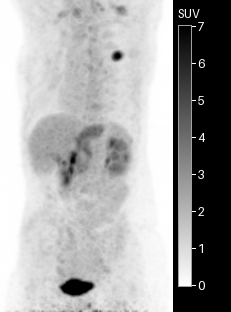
MIP of an FDG PET scan, left anterior oblique view, rotated 45°, from the shoulders to the upper thighs; darker means more uptake.
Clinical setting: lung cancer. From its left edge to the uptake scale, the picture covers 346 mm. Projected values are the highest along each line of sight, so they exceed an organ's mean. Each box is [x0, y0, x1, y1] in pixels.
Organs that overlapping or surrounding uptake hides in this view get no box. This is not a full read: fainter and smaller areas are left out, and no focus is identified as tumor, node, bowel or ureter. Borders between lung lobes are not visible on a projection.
The liver is at [26, 113, 89, 183], around SUV 2.3 as projected. Stomach with its contents, [57, 122, 108, 186], SUV up to 4.4 here. The left kidney is at [100, 136, 134, 185], SUV up to 5.2 here. Right kidney, [53, 148, 82, 197], peak above the display maximum of SUV 7. Bladder [57, 275, 96, 297]: peak above the display maximum of SUV 7.
A focus of increased uptake lies in the left lung field, in or next to the upper lobe of the left lung, at [110, 50, 124, 62]; peak above the display maximum of SUV 7. There is a focus of increased uptake in the lower neck, left of the midline (SUV up to 4.0 here), at [114, 5, 124, 14]. A focus of increased uptake lies in the lower neck or upper chest, right of the midline, at [72, 7, 81, 18]; SUV up to 3.5 here.